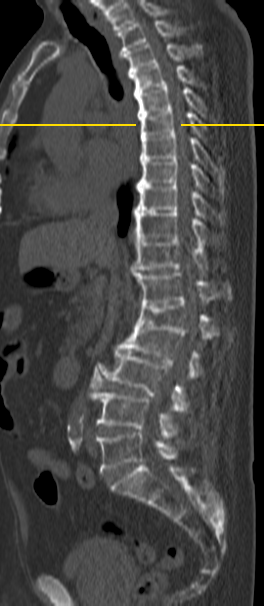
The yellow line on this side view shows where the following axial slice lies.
Level: T6.
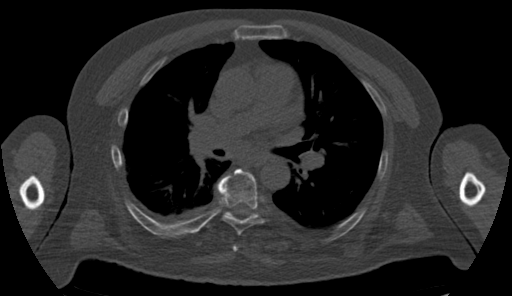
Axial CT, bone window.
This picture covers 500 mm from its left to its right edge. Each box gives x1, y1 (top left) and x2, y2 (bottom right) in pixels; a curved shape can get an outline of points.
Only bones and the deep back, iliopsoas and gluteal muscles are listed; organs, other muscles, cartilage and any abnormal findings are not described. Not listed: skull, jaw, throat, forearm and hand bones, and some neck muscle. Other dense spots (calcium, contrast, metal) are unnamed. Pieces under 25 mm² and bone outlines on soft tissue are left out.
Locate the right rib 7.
Outline 129,202 144,216 161,225 187,222 219,205 221,209 199,230 174,236 157,235 135,219 127,207.
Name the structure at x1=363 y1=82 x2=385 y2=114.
Left rib 4.
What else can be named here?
T6: x1=221 y1=170 x2=257 y2=209 and x1=221 y1=214 x2=268 y2=233
Part of T5: x1=233 y1=245 x2=237 y2=250
Right rib 4: x1=140 y1=60 x2=163 y2=85
Left rib 6: outline 360,211 364,211 364,213 344,235 327,242 323,241 334,235 338,225 350,219 355,212
Sternum: x1=240 y1=25 x2=280 y2=39
Right paraspinal muscles: x1=198 y1=225 x2=231 y2=251
Left rib 5: x1=378 y1=151 x2=387 y2=181
Left humerus: x1=459 y1=171 x2=485 y2=206
Left paraspinal muscles: x1=244 y1=228 x2=287 y2=255
Right humerus: x1=19 y1=174 x2=44 y2=210
Right rib 6: x1=112 y1=146 x2=122 y2=170
Right rib 5: x1=118 y1=109 x2=126 y2=127